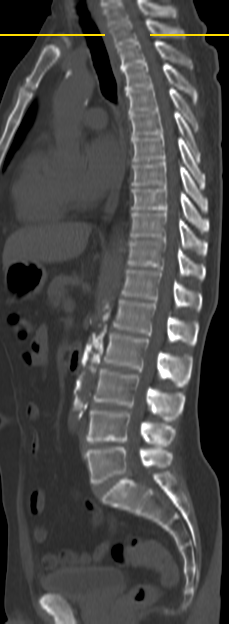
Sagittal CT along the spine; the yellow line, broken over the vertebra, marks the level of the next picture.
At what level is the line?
The slice is at T2.
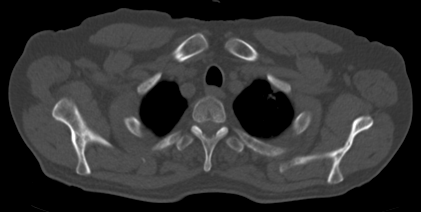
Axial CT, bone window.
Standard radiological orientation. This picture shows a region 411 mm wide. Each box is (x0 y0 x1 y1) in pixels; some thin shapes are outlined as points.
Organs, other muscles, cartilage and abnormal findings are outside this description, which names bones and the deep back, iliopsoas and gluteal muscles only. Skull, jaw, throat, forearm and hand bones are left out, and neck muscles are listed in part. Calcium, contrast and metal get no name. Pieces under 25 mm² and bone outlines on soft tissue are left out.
T2 vertebra at (193 95 225 122) and outline 191,129 201,132 208,138 213,137 217,132 227,131 213,146 209,170 203,168 205,149 202,142. Part of T3: (226 137 242 151) and (177 135 192 150) and (217 126 227 131) and (191 126 201 131). Left 1st rib at (268 75 290 93). Left 2nd rib at (293 112 309 133). Left 3rd rib at outline 236,130 265,145 282,149 282,151 278,154 260,153 244,144. Right 1st rib at (137 74 161 93). The right 2nd rib is at (125 117 141 136). Right 3rd rib at (154 132 179 148). Left clavicle at (227 39 259 60). Right clavicle at (168 34 206 60). Left scapula at outline 361,115 368,115 373,122 356,135 341,159 340,181 327,181 330,167 327,159 294,164 297,157 315,155 318,150 323,153 342,145 353,120. The right scapula is at outline 62,98 73,100 96,132 112,146 92,143 86,148 88,174 77,172 78,159 71,143 71,132 52,115 54,105. Left deep back muscles at (214 145 245 168). Right deep back muscles at (174 142 202 167).